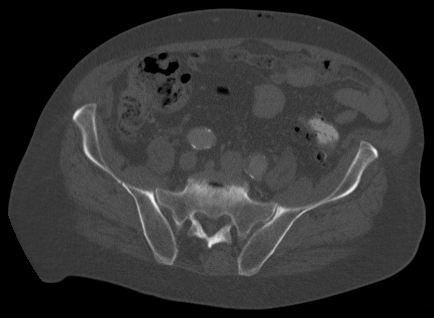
Transverse CT slice, bone window.
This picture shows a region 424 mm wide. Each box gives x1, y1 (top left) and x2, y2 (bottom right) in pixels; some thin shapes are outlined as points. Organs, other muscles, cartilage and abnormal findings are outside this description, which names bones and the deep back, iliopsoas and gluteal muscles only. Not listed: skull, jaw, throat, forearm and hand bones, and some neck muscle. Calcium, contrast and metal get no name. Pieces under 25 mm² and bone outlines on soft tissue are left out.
The slice passes through the pelvis.
Left ilium: outline 362,140 370,143 378,154 365,166 358,185 345,196 317,205 298,216 256,273 238,274 238,255 252,234 272,219 277,205 305,205 338,188 351,168. Right ilium at outline 88,103 96,105 97,139 107,164 132,185 153,189 157,207 174,235 177,253 173,264 163,264 155,259 132,195 86,156 80,128 72,115. Sacrum: x1=155 y1=178 x2=276 y2=247. The left deep back muscles are at x1=209 y1=246 x2=233 y2=274. Right deep back muscles at x1=182 y1=242 x2=201 y2=270. The left gluteus maximus is at x1=271 y1=248 x2=347 y2=274. Right gluteus maximus at x1=74 y1=215 x2=145 y2=257. The left gluteus medius is at x1=285 y1=174 x2=384 y2=248. The right gluteus medius is at x1=60 y1=148 x2=137 y2=225. Right gluteus minimus: x1=75 y1=134 x2=79 y2=144. Left iliopsoas: x1=266 y1=148 x2=354 y2=204. Right iliopsoas at x1=100 y1=131 x2=174 y2=187.